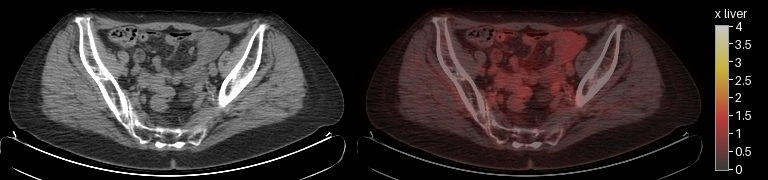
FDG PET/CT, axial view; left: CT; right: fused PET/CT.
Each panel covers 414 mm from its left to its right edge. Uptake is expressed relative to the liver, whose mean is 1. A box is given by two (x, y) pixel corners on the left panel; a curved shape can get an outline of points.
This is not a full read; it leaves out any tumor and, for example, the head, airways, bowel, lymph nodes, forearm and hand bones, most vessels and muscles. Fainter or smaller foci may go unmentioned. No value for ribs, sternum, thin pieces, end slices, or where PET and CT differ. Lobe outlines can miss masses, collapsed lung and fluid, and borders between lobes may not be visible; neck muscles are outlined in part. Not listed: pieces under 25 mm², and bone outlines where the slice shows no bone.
The slice passes through the pelvis.
Left iliac artery: (210, 60)-(215, 65). The left iliac vein is at (209, 66)-(216, 76). The right iliac vein is at (131, 67)-(138, 75). The left gluteus maximus is at outline (297, 95) (300, 99) (299, 107) (292, 115) (240, 131) (211, 146) (203, 145) (209, 135) (236, 116), mean uptake 0.2 times the liver's. Right gluteus maximus, outline (45, 91) (99, 113) (133, 138) (135, 145) (126, 145) (100, 133) (53, 118) (43, 104), mean uptake 0.3 times the liver's. Left gluteus medius, (236, 38)-(300, 109), mean uptake 0.3 times the liver's. Right gluteus medius (44, 41)-(105, 108): mean uptake 0.3 times the liver's. Left gluteus minimus outline (268, 35) (276, 38) (271, 67) (255, 86) (243, 92) (243, 88) (262, 63) (264, 41): mean uptake 0.2 times the liver's. The right gluteus minimus is at outline (72, 29) (76, 31) (78, 55) (97, 90) (80, 75) (69, 57) (68, 38). The left iliopsoas is at outline (252, 28) (255, 30) (241, 57) (227, 73) (223, 73) (217, 64) (220, 55) (231, 51), mean uptake 0.2 times the liver's. Right iliopsoas (94, 37)-(127, 76): mean uptake 0.3 times the liver's. Left ilium, outline (262, 24) (265, 28) (261, 55) (254, 74) (228, 103) (220, 106) (219, 95) (223, 82) (242, 59) (253, 35), mean uptake 0.3 times the liver's. Right ilium outline (81, 17) (88, 18) (97, 56) (124, 97) (130, 123) (128, 126) (118, 120) (100, 87) (83, 64) (79, 51) (80, 32) (75, 21): mean uptake 0.3 times the liver's. Sacrum, outline (129, 105) (137, 121) (144, 127) (191, 130) (201, 126) (205, 128) (204, 135) (198, 144) (194, 144) (188, 142) (189, 134) (184, 132) (180, 135) (184, 143) (179, 147) (168, 144) (158, 147) (155, 137) (147, 142) (140, 142) (131, 132), mean uptake 0.3 times the liver's.